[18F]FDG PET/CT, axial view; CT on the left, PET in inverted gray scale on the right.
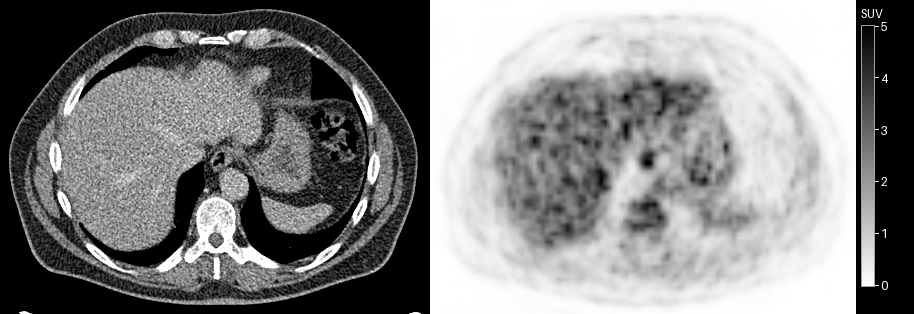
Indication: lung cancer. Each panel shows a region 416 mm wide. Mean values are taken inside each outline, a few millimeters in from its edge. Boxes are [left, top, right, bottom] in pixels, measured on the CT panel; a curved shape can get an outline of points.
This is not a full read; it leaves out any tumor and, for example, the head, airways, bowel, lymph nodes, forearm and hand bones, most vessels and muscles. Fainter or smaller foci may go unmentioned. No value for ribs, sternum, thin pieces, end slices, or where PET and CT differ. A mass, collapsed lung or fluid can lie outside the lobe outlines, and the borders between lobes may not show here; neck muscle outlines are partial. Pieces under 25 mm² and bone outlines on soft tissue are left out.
Level of the lung bases and upper abdomen.
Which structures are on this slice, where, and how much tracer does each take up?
The liver is at [62, 63, 261, 250], SUVmean 2.7. Left lower lobe, outline 249,178 255,183 265,219 274,229 285,234 313,234 330,228 350,210 359,195 358,202 338,236 327,247 301,259 280,262 260,253 251,244 243,227 242,211 251,187, SUVmean 0.9. Right lower lobe, outline 197,164 202,166 204,183 193,203 184,236 172,253 158,262 137,265 112,257 97,244 94,240 119,252 145,251 158,246 176,225 180,177, SUVmean 0.8. Right middle lobe: outline 142,46 175,51 168,54 149,51 130,65 106,74 85,91 94,77 105,71 109,64. Left upper lobe [311, 58, 353, 100]: SUVmean 0.3. Spleen [263, 197, 332, 231]: SUVmean 2.2. Stomach [253, 112, 310, 191]: SUVmean 2.3; in or next to it: peak SUV 4.6 in this picture. Right ventricle: [243, 69, 265, 87]. Aorta, [220, 168, 248, 199], SUVmean 2.4. Inferior vena cava, [179, 148, 204, 170], SUVmean 2.1. The left deep back muscles are at [220, 257, 270, 285], SUVmean 1.3. The right deep back muscles are at [166, 257, 212, 284], SUVmean 1.1. Sternum: [199, 37, 228, 44]. The vertebrae (parts of two levels) are at [184, 197, 246, 262] and [214, 257, 219, 278], SUVmean 2.7 away from the focus. The right ribs are at [63, 81, 81, 114] and [51, 143, 61, 173] and [59, 192, 70, 216] and [88, 245, 133, 273] and [159, 247, 185, 270]. Left ribs: [354, 86, 372, 123] and [368, 154, 378, 183] and [353, 200, 365, 225] and [296, 245, 338, 271] and [244, 246, 276, 267].
A focus of increased uptake lies in the lower chest or upper abdomen, near the midline, at [213, 154, 221, 166]; peak above SUV 5, the top of the scale. There is a focus of increased uptake in the spine (peak SUV 4.7 in this picture), at [212, 203, 226, 210].